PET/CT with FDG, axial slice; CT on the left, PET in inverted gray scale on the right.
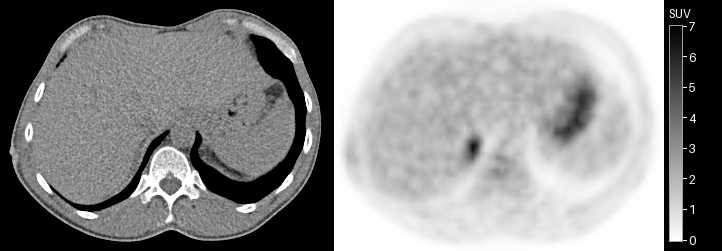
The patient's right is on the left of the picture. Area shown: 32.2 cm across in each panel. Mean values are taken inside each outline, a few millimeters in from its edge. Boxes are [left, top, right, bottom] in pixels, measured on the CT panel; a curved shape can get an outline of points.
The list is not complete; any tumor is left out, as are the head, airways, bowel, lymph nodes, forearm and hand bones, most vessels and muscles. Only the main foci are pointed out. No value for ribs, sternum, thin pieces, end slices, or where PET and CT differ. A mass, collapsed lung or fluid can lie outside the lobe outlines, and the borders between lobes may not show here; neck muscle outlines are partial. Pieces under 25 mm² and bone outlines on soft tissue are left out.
Level of the lung bases and upper abdomen.
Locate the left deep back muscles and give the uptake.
At [175, 198, 242, 230]; SUVmean about 0.9.
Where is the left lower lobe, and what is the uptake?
Outline 273,64 286,65 294,71 305,102 305,135 296,160 282,183 259,200 240,203 207,187 193,166 190,151 196,136 199,136 195,147 197,158 224,178 240,184 263,178 286,160 297,137 297,108 286,82 267,70; SUVmean about 0.4.
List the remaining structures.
Right ribs: [35, 84, 43, 100] and [26, 122, 31, 140] and [36, 173, 49, 192] and [130, 175, 148, 197] and [76, 211, 95, 218]
Vertebra: [142, 147, 198, 222]; SUVmean about 2.3
Left upper lobe: [253, 36, 291, 69]
Aorta: [170, 124, 194, 146]; SUVmean about 1.6
Right deep back muscles: [103, 199, 165, 229]; SUVmean about 0.8
Stomach: [192, 84, 263, 146]; SUVmean about 4.1
Right lower lobe: outline 161,134 165,135 152,148 140,171 139,181 129,195 100,209 87,210 73,206 95,207 122,193 140,170 150,145
Left ribs: [304, 91, 311, 110] and [304, 130, 311, 150] and [192, 172, 205, 188] and [277, 173, 292, 192] and [238, 204, 256, 212]
Spleen: [215, 99, 294, 175]; SUVmean about 1.6
Liver: [35, 33, 260, 203]; SUVmean about 2.0
Focal uptake in the chest, right of the midline, next to the liver and the right lower lobe, at [134, 139, 144, 158]: peak SUV 6.6 in this picture.